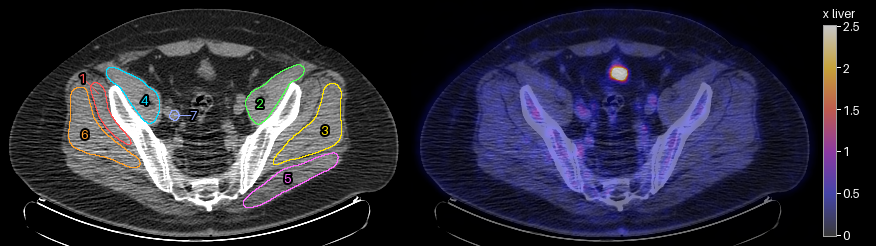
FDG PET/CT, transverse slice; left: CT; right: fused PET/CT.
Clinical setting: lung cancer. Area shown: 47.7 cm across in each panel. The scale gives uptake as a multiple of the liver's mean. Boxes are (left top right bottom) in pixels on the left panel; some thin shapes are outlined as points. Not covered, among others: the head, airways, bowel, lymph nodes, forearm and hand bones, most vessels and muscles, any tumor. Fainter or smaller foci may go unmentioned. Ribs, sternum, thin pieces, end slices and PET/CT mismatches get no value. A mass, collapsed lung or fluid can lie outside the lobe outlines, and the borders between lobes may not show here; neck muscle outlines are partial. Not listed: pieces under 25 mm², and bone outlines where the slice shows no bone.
The slice passes through the pelvis.
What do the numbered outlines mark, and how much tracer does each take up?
1: right gluteus minimus, mean uptake 0.3 times the liver's
2: left iliopsoas, mean uptake 0.3 times the liver's
3: left gluteus medius, mean uptake 0.3 times the liver's
4: right iliopsoas, mean uptake 0.3 times the liver's
5: left gluteus maximus, mean uptake 0.3 times the liver's
6: right gluteus medius, mean uptake 0.4 times the liver's
7: right iliac vein
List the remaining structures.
Left iliac artery: (236 94 244 101)
Right iliac artery: (164 106 170 115)
Left iliac vein: (234 101 243 114)
Right gluteus maximus: outline 69,149 110,165 158,189 170,200 175,210 170,213 162,212 83,176 69,165 66,156; mean uptake 0.3 times the liver's
Left gluteus minimus: outline 312,83 319,84 321,90 311,117 297,132 281,137 282,131 298,115 304,90; mean uptake 0.3 times the liver's
Left ilium: outline 291,84 297,85 300,90 296,116 276,136 260,173 243,192 244,163 249,138 277,109; mean uptake 0.5 times the liver's
Right ilium: outline 112,86 119,88 128,105 147,125 160,145 160,156 167,178 167,185 162,188 157,186 146,169 133,139 112,115 109,99; mean uptake 0.6 times the liver's
Sacrum: outline 246,140 248,146 242,166 242,192 235,198 221,198 212,203 209,210 203,204 187,198 175,198 170,191 161,145 178,173 189,180 217,179 217,190 223,193 230,186 230,180 225,174 237,161 238,153; mean uptake 0.4 times the liver's
There is also increased uptake at (200 67 215 79) (peak over 2.5 x liver, where the scale ends).